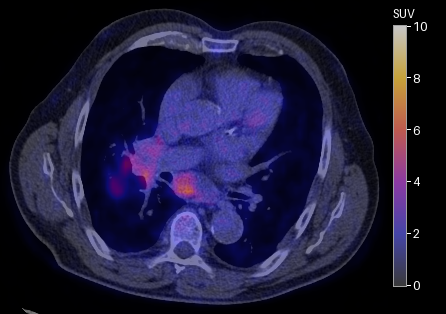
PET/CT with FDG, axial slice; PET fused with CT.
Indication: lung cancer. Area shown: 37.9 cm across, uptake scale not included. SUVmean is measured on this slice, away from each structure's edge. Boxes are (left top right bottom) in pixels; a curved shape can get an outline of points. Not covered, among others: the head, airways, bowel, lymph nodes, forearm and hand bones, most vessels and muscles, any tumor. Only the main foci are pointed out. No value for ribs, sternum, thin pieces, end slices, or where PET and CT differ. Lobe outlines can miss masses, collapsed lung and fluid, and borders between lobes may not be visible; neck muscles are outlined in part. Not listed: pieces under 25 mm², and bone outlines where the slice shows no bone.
The slice passes through the chest.
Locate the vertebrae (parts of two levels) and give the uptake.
Outline 184,211 192,213 200,222 197,252 186,240 178,241 172,252 181,259 200,256 214,270 214,277 192,263 164,260 147,266 149,259 169,251 173,219 and (175 264 183 272); mean SUV 2.1.
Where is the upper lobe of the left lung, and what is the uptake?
At (239 56 321 195); mean SUV 0.7.
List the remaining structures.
Lower lobe of the left lung: (216 184 306 267); mean SUV 0.8
Right atrium: (158 81 191 126); mean SUV 1.9
Left ribs: (318 129 329 179) and (295 204 313 238) and outline 279,251 286,253 286,255 277,265 265,274 252,275 260,270 259,265
Left scapula: outline 342,193 344,194 344,204 340,215 328,224 329,226 324,231 320,242 309,252 306,252 319,239 320,233 329,222
Right paraspinal muscles: (132 264 172 281); mean SUV 0.8
Pulmonary artery: (144 148 197 172); mean SUV 2.1
Right scapula: outline 45,154 49,155 53,167 52,179 55,183 52,188 57,197 71,211 72,216 67,213 55,196 51,187 51,179 43,170 43,157
Aorta: (179 101 217 135) and (212 208 243 244); mean SUV 1.9
Right ribs: (128 40 145 50) and (76 104 87 148) and (73 171 83 206) and (88 229 113 259)
Lower lobe of the right lung: (82 170 183 252); mean SUV 0.8
Right ventricle: (187 67 260 115); mean SUV 1.6
Left paraspinal muscles: (182 267 228 289); mean SUV 1.0
Left atrium: (207 141 237 160)
Middle lobe of the right lung: (81 48 203 174); mean SUV 0.6
Heart muscle: (239 88 284 141); mean SUV 2.2
Upper lobe of the right lung: (130 48 149 53)
Sternum: (201 37 238 52)
Focal uptake in the chest, near the midline, next to the lower lobe of the right lung, at (174 174 196 196): SUV up to 6.3 here. A focus of increased uptake lies in the chest, right of the midline, next to the pulmonary artery and the lower lobe of the right lung, at (123 155 151 185); SUV up to 5.3 here. A focus of increased uptake lies in the chest, right of the midline, next to the pulmonary artery, at (148 138 160 151); SUV up to 3.9 here. Focal uptake in the right lung field, in or next to the lower lobe of the right lung, at (112 182 119 192): SUV up to 3.7 here.